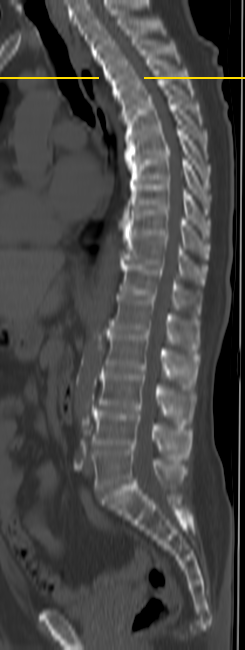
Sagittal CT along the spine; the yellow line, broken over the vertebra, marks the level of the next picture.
The line runs through the body of T4.
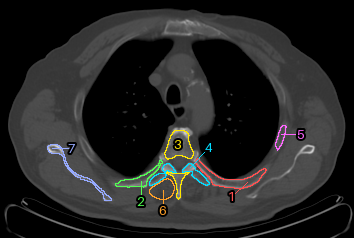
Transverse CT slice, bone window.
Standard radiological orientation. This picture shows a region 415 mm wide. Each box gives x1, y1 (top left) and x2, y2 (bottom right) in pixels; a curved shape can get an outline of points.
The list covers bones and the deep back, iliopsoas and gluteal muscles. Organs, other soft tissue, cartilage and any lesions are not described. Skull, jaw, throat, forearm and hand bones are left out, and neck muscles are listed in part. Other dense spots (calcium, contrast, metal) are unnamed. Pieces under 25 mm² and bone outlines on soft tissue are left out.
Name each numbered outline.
1: left 5th rib
2: right 5th rib
3: T4 vertebra
4: T5 vertebra
5: left 4th rib
6: right deep back muscles
7: right scapula
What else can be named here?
Left 2nd rib: x1=215 y1=31 x2=226 y2=37
Left 3rd rib: x1=269 y1=74 x2=284 y2=103
Right 2nd rib: x1=109 y1=36 x2=131 y2=55
Right 3rd rib: x1=74 y1=94 x2=83 y2=120
Right 4th rib: x1=80 y1=138 x2=93 y2=161
Sternum: x1=163 y1=19 x2=193 y2=36
Left scapula: outline 306,144 314,147 311,153 300,154 287,173 269,182 254,197 247,196 268,179 286,171 293,163 297,152
Left deep back muscles: x1=183 y1=178 x2=209 y2=198